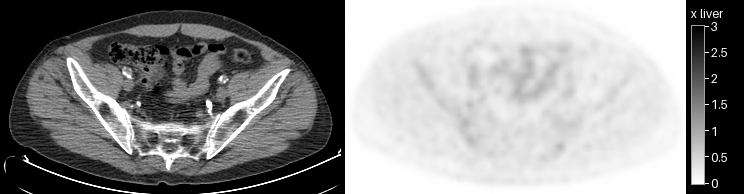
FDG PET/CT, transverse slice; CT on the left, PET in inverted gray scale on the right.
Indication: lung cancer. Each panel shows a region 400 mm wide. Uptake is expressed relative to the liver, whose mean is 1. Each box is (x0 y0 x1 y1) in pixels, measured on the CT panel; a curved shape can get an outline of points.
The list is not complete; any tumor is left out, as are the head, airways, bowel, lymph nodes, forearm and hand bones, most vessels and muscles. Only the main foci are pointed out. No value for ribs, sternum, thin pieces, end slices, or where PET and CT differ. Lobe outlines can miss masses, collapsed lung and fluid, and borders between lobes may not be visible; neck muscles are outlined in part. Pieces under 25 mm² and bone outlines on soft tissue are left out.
The slice passes through the pelvis.
[{"structure": "left iliac artery", "location": "(218 75 227 83)"}, {"structure": "right iliac artery", "location": "(123 68 132 77)"}, {"structure": "left iliac vein", "location": "(215 87 226 101)"}, {"structure": "right iliac vein", "location": "(123 79 133 91)"}, {"structure": "left deep back muscles", "location": "(175 159 193 172)"}, {"structure": "right deep back muscles", "location": "(141 155 163 170)", "uptake": "mean uptake 0.3 times the liver's"}, {"structure": "left gluteus maximus", "location": "outline 280,133 290,133 292,137 277,152 240,161 222,169 205,170 206,165 238,146 258,143", "uptake": "mean uptake 0.3 times the liver's"}, {"structure": "right gluteus maximus", "location": "outline 46,121 69,124 120,149 133,161 135,169 126,170 66,147 49,135 43,124", "uptake": "mean uptake 0.3 times the liver's"}, {"structure": "left gluteus medius", "location": "(239 83 313 140)", "uptake": "mean uptake 0.3 times the liver's"}, {"structure": "right gluteus medius", "location": "(29 68 103 132)", "uptake": "mean uptake 0.3 times the liver's"}, {"structure": "left gluteus minimus", "location": "outline 291,75 298,76 300,82 278,107 255,120 255,115 274,99 284,80", "uptake": "mean uptake 0.2 times the liver's"}, {"structure": "right gluteus minimus", "location": "outline 53,61 59,61 63,65 71,84 90,111 77,104 62,87 51,66", "uptake": "mean uptake 0.3 times the liver's"}, {"structure": "left iliopsoas", "location": "(226 61 286 102)", "uptake": "mean uptake 0.2 times the liver's"}, {"structure": "right iliopsoas", "location": "(67 49 121 95)", "uptake": "mean uptake 0.3 times the liver's"}, {"structure": "left ilium", "location": "outline 284,70 289,71 271,102 255,114 216,154 207,158 211,134 220,116 232,106 254,96", "uptake": "mean uptake 0.4 times the liver's"}, {"structure": "right ilium", "location": "outline 67,58 75,61 89,82 120,107 129,127 130,152 116,141 92,108 77,93", "uptake": "mean uptake 0.6 times the liver's"}, {"structure": "sacrum", "location": "(124 111 218 168)", "uptake": "mean uptake 0.4 times the liver's"}]